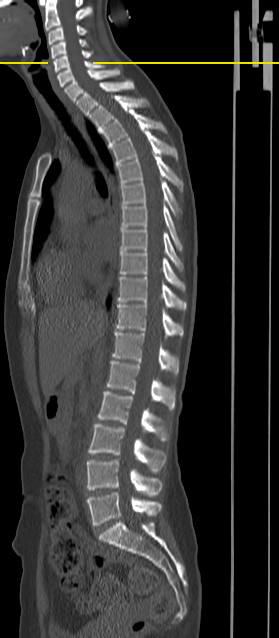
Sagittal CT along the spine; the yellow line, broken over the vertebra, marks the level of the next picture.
Level: C5.
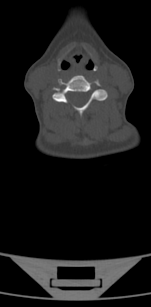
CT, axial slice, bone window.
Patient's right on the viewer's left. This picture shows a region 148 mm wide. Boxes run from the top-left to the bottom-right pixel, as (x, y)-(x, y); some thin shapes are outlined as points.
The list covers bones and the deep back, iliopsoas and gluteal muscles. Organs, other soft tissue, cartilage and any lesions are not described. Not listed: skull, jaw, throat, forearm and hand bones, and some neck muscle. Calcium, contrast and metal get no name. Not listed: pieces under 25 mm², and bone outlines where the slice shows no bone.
| Structure | Location |
|---|---|
| C5 vertebra | (52, 75)-(90, 102) |
| part of C6 | (75, 89)-(107, 114) |